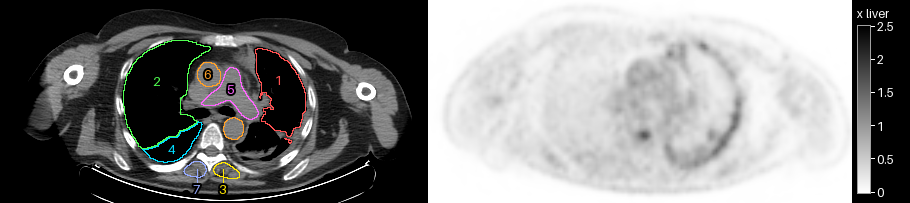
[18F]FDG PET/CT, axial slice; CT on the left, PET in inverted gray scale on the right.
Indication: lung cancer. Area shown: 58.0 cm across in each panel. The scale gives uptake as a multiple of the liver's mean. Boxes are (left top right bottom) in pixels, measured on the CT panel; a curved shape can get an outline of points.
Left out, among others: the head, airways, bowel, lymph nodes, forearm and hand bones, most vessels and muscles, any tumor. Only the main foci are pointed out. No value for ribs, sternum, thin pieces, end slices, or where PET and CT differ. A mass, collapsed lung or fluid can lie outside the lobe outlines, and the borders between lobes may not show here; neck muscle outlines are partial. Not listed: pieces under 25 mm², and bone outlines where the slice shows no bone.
The slice passes through the chest.
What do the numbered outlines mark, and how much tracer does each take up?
1: left upper lobe, mean uptake 0.3 times the liver's
2: right upper lobe, mean uptake 0.3 times the liver's
3: left deep back muscles, mean uptake 0.4 times the liver's
4: right lower lobe, mean uptake 0.5 times the liver's
5: pulmonary artery, mean uptake 0.7 times the liver's
6: aorta, mean uptake 0.7 times the liver's
7: right deep back muscles, mean uptake 0.5 times the liver's
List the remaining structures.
Left lower lobe: (236 122 289 160) and (242 157 252 159); mean uptake 0.4 times the liver's
Left humerus: (357 82 375 99); mean uptake 0.3 times the liver's
Right humerus: (64 65 83 83); mean uptake 0.3 times the liver's
Left scapula: (285 160 306 178)
Right scapula: (116 154 128 178)
Sternum: (213 35 237 45)
Vertebra: (200 124 222 149) and (197 154 225 169); mean uptake 1.1 times the liver's
Right ribs: (149 39 169 48) and (121 60 131 78) and (117 98 123 114) and (124 132 135 148) and (150 159 187 171)
Left ribs: (289 56 303 74) and (308 88 314 107) and (302 120 311 137) and (280 151 297 165) and (239 167 250 172)